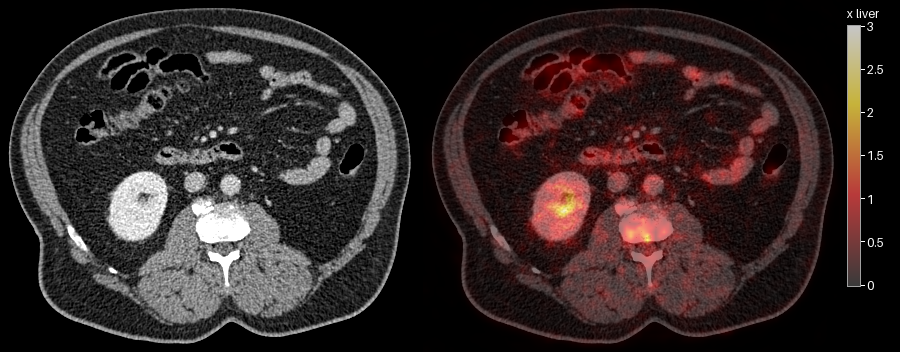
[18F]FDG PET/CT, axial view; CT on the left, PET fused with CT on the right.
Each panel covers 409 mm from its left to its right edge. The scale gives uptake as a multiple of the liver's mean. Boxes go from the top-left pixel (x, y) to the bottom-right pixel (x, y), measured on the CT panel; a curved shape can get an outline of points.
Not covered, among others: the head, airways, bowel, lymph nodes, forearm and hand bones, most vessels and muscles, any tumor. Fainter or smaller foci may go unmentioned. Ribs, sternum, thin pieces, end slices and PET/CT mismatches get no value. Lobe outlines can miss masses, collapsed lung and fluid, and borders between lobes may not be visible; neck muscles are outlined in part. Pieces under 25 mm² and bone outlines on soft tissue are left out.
The slice passes through the abdomen.
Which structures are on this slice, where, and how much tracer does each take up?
The right kidney is at (109, 172) to (166, 240), mean uptake 1.1 times the liver's. Aorta (220, 174) to (240, 194): mean uptake 0.6 times the liver's. Inferior vena cava, (184, 172) to (205, 191), mean uptake 0.6 times the liver's. Left deep back muscles, (232, 258) to (306, 311), mean uptake 0.3 times the liver's. Right deep back muscles (144, 264) to (222, 319): mean uptake 0.3 times the liver's. Left psoas, (250, 204) to (277, 247), mean uptake 0.4 times the liver's. Right psoas, (166, 211) to (195, 256), mean uptake 0.4 times the liver's. The vertebra is at (196, 218) to (249, 242) and (209, 252) to (239, 285). Right rib at (67, 226) to (85, 248).
On PET there is increased uptake at (135, 205) to (149, 214), in or next to the right kidney (peak uptake 2.7 times the liver's mean).